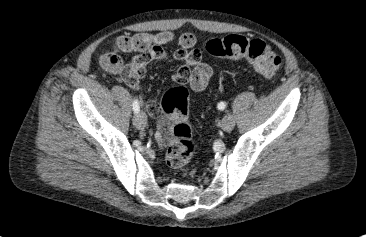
Axial CT, soft-tissue window.
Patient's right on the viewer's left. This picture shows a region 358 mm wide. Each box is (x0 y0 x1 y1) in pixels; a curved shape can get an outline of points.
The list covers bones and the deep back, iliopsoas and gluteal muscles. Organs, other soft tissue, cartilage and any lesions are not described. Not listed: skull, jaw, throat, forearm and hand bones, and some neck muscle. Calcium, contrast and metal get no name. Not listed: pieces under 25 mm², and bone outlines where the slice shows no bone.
Pelvis.
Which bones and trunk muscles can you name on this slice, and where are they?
Labeled structures:
- Left ilium: outline 295,88 300,96 291,121 258,153 243,182 230,195 228,156 239,137 271,117
- Right ilium: outline 76,89 83,89 98,113 126,137 135,162 134,189 130,192 119,179 104,146 76,118 73,104
- Sacrum: (136 154 226 218)
- Left gluteus maximus: outline 313,159 326,163 326,172 320,178 262,196 237,212 224,213 225,206 253,183
- Right gluteus maximus: outline 39,156 66,160 103,177 134,200 140,212 128,212 97,196 48,181 38,172 36,160
- Left gluteus medius: outline 316,100 323,103 326,113 323,147 274,169 255,173 268,154 307,124
- Right gluteus medius: outline 44,97 52,102 55,118 61,127 106,159 109,169 98,169 70,156 51,155 41,149 38,129
- Left gluteus minimus: outline 308,91 314,94 315,101 303,125 289,138 268,149 268,143 290,124 298,110 299,99
- Right gluteus minimus: outline 58,89 66,94 73,115 95,139 98,147 74,133 59,118 54,98
- Left iliopsoas: (231 77 296 130)
- Right iliopsoas: (70 74 129 128)